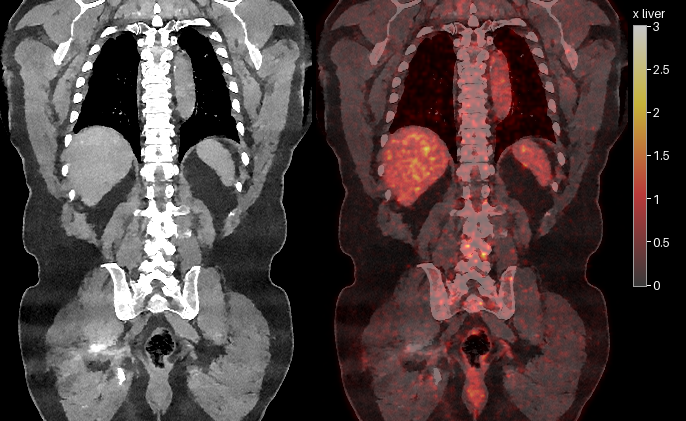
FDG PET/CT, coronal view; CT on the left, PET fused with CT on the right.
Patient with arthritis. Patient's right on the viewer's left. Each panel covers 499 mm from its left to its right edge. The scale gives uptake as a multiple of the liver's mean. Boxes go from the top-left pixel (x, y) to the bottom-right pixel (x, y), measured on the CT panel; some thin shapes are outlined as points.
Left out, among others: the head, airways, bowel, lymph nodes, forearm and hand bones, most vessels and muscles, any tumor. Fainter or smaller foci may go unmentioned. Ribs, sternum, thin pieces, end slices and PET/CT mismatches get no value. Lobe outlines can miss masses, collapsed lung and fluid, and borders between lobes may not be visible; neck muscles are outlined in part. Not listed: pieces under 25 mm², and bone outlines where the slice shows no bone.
The plane lies in the back part of the trunk.
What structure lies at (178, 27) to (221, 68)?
Left upper lobe, mean uptake 0.3 times the liver's.
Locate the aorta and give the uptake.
At (173, 52) to (195, 119); mean uptake 0.8 times the liver's.
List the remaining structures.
Right ribs: (128, 22) to (138, 33) and (100, 27) to (112, 35) and (137, 39) to (143, 46) and (89, 45) to (97, 54) and (141, 50) to (146, 59) and (82, 62) to (91, 70) and (141, 64) to (144, 71) and (76, 79) to (83, 86) and (73, 94) to (81, 103) and (70, 111) to (76, 121) and (65, 135) to (70, 146) and (141, 149) to (143, 154) and (62, 165) to (67, 175) and (68, 191) to (73, 200)
Left scapula: outline (216, 0) (240, 0) (235, 5) (235, 13) (244, 22) (247, 38) (260, 51) (261, 60) (258, 68) (253, 63) (245, 41) (243, 22) (238, 19) (238, 16) (234, 14) (228, 5); mean uptake 0.5 times the liver's
Left ribs: (175, 17) to (209, 29) and (211, 32) to (220, 40) and (170, 36) to (176, 44) and (218, 47) to (227, 56) and (167, 49) to (171, 59) and (224, 64) to (231, 74) and (230, 82) to (236, 91) and (232, 100) to (238, 111) and (237, 124) to (243, 134) and (170, 126) to (173, 136) and (172, 146) to (175, 155) and (242, 154) to (248, 165) and (174, 165) to (177, 174) and (236, 184) to (241, 190)
Right ilium: (101, 262) to (130, 320); mean uptake 0.5 times the liver's
Left gluteus maximus: (194, 292) to (266, 420); mean uptake 0.2 times the liver's
Right ischium: (117, 367) to (125, 385)
Sacrum: (147, 285) to (184, 318) and (129, 280) to (151, 318); mean uptake 0.7 times the liver's
Right gluteus medius: (77, 267) to (114, 339); mean uptake 0.2 times the liver's
Right scapula: outline (75, 0) (84, 2) (103, 0) (85, 8) (73, 21) (71, 38) (67, 49) (60, 63) (57, 64) (53, 55) (58, 42) (69, 38) (72, 21) (80, 10) (79, 4); mean uptake 0.4 times the liver's
Left deep back muscles: (173, 214) to (201, 269) and (160, 0) to (182, 20); mean uptake 0.3 times the liver's
Right upper lobe: (93, 30) to (137, 70); mean uptake 0.2 times the liver's
Left lower lobe: (179, 57) to (238, 159); mean uptake 0.3 times the liver's
Right gluteus maximus: (49, 304) to (118, 420); mean uptake 0.2 times the liver's
Spleen: (196, 136) to (235, 184); mean uptake 0.8 times the liver's
Left gluteus medius: (199, 266) to (231, 338); mean uptake 0.2 times the liver's
Right lower lobe: (73, 54) to (139, 159); mean uptake 0.2 times the liver's
Right deep back muscles: (119, 225) to (144, 268) and (130, 0) to (153, 21); mean uptake 0.4 times the liver's
Liver: (67, 125) to (132, 205); here 1.1 times the whole liver's mean
Left ilium: (183, 266) to (199, 318); mean uptake 0.5 times the liver's
Vertebrae (parts of 17 levels): (154, 4) to (159, 13) and (152, 15) to (162, 25) and (158, 20) to (174, 36) and (138, 22) to (154, 36) and (145, 36) to (154, 45) and (161, 36) to (168, 46) and (144, 51) to (166, 68) and (143, 69) to (166, 83) and (143, 84) to (168, 96) and (143, 97) to (168, 111) and (144, 114) to (170, 126) and (145, 129) to (170, 143) and (143, 145) to (171, 160) and (143, 164) to (172, 181) and (146, 186) to (153, 198) and (166, 186) to (172, 196) and outline (153, 201) (154, 209) (159, 214) (166, 210) (168, 202) (176, 207) (187, 207) (185, 209) (187, 213) (170, 215) (170, 234) (168, 235) (165, 231) (163, 220) (159, 222) (158, 233) (155, 235) (152, 217) (134, 214) (135, 210) (146, 210) (150, 202) and (146, 221) to (153, 235) and outline (172, 222) (175, 225) (177, 235) (175, 236) (173, 233) (165, 239) (170, 244) (170, 250) (168, 251) (170, 254) (166, 254) (160, 245) (154, 254) (150, 254) (150, 252) (152, 253) (152, 242) (157, 239) (160, 232) (163, 232) (165, 236) (171, 234) and (185, 230) to (190, 235) and (143, 240) to (150, 255) and (149, 241) to (150, 248) and (171, 246) to (174, 254) and (144, 251) to (172, 273) and (139, 262) to (143, 270) and (171, 266) to (173, 273) and (143, 270) to (172, 284); mean uptake 0.5 times the liver's